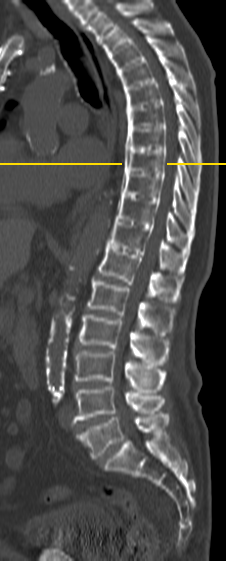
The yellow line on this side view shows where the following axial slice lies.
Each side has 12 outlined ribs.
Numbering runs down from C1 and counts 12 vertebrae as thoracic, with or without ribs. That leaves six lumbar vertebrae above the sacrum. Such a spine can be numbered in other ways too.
The line runs through the body of T9.
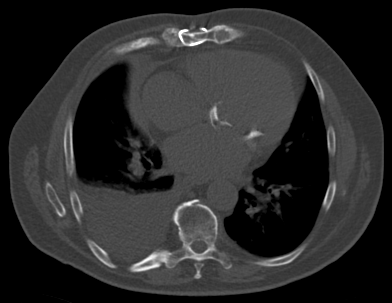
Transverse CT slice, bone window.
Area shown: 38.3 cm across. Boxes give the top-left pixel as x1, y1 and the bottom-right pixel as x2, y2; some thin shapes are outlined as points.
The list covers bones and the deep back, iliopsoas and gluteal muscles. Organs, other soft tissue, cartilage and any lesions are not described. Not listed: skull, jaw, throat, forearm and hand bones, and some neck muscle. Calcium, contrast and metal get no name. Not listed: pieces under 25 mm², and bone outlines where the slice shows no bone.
The part of T8 is at x1=194 y1=263 x2=203 y2=277. T9 vertebra at x1=165 y1=203 x2=232 y2=268. The left 6th rib is at x1=304 y1=64 x2=323 y2=102. Left 7th rib at x1=327 y1=126 x2=334 y2=155. Left 8th rib at x1=323 y1=183 x2=334 y2=211. The left 9th rib is at outline 303,246 294,259 280,265 260,265 254,262 283,257. The right 5th rib is at x1=116 y1=46 x2=125 y2=51. Right 6th rib: x1=64 y1=116 x2=74 y2=175. Right 7th rib at x1=70 y1=192 x2=82 y2=223. Right 8th rib: x1=89 y1=240 x2=115 y2=268. Right 9th rib: x1=130 y1=251 x2=166 y2=271. Sternum at x1=176 y1=28 x2=214 y2=46. Right scapula at x1=46 y1=183 x2=65 y2=216. Left deep back muscles: x1=204 y1=263 x2=249 y2=280. Right deep back muscles: x1=152 y1=263 x2=191 y2=280.